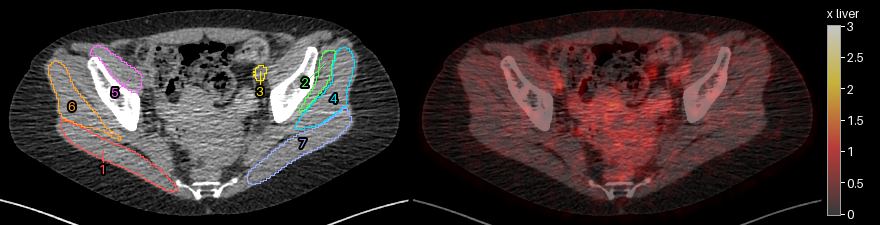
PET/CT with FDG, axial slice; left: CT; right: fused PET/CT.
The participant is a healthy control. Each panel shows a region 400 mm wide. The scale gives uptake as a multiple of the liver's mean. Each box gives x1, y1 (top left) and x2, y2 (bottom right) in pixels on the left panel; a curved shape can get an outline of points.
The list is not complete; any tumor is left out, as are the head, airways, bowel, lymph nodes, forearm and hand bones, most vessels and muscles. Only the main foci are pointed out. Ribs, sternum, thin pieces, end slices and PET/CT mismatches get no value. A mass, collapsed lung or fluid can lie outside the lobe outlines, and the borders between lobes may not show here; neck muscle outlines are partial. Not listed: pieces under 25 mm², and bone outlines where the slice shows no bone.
Pelvis.
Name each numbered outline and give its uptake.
1: right gluteus maximus, about 0.2 x liver
2: left gluteus minimus, about 0.3 x liver
3: left external iliac vein
4: left gluteus medius, about 0.3 x liver
5: right iliopsoas muscle, about 0.4 x liver
6: right gluteus medius, about 0.3 x liver
7: left gluteus maximus, about 0.2 x liver
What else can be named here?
Left external iliac artery: x1=265 y1=59 x2=270 y2=66
Right external iliac artery: x1=136 y1=67 x2=144 y2=75
Right external iliac vein: x1=142 y1=74 x2=150 y2=87
Right gluteus minimus: outline 73,59 78,59 86,68 93,89 112,111 113,120 99,112 88,100 74,78 70,64; about 0.3 x liver
Left iliopsoas muscle: x1=267 y1=36 x2=315 y2=84; about 0.5 x liver
Left iliac bone: x1=270 y1=47 x2=317 y2=121; about 0.4 x liver
Right iliac bone: x1=87 y1=57 x2=138 y2=130; about 0.3 x liver
Sacrum: outline 233,178 237,178 235,183 222,187 218,197 213,195 214,190 204,187 200,191 201,197 196,198 192,190 176,184 176,181 180,181 188,187 195,182 220,182 223,185